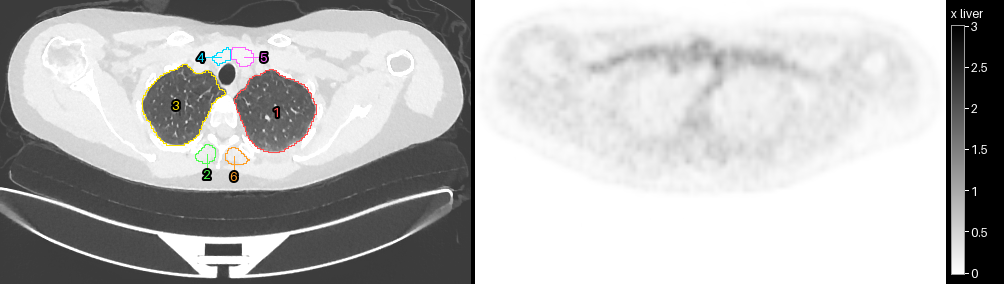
FDG PET/CT, axial view (lung window); CT on the left, PET in inverted gray scale on the right.
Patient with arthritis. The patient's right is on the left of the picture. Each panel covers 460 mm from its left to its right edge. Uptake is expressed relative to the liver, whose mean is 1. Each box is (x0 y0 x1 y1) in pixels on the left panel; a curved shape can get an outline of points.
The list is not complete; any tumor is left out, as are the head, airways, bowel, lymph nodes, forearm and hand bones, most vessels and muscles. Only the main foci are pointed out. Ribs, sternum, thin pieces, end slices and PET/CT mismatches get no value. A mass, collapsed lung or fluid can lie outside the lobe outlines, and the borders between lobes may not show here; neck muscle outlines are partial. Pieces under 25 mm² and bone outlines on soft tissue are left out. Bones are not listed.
Thoracic level.
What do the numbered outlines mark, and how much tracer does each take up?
1: upper lobe of the left lung, about 0.2 x liver
2: right paraspinal muscles, about 0.4 x liver
3: upper lobe of the right lung, about 0.2 x liver
4: right lobe of the thyroid
5: left lobe of the thyroid, about 1.0 x liver
6: left paraspinal muscles, about 0.4 x liver